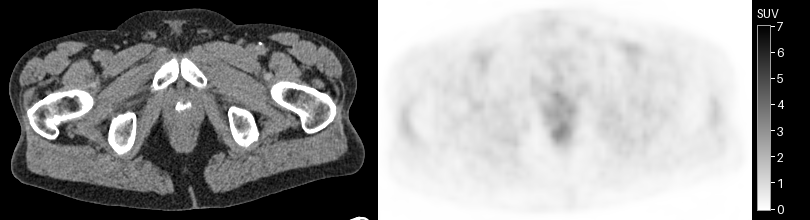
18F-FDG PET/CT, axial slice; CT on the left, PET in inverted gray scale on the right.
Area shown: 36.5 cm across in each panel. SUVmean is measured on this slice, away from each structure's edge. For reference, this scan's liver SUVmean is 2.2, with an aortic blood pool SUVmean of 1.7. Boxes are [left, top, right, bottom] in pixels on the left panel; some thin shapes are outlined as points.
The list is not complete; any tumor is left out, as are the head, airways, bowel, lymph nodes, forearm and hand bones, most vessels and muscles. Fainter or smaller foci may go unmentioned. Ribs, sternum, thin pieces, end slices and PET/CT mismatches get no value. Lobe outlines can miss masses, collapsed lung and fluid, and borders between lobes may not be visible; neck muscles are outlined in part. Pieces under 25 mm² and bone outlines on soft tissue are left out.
The slice passes through the pelvis.
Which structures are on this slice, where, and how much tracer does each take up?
The left gluteus maximus is at [208, 131, 342, 190], SUVmean about 0.6. The right gluteus maximus is at [29, 140, 170, 193], SUVmean about 0.6. Left iliopsoas, [271, 52, 299, 77], SUVmean about 0.7. Right iliopsoas [65, 60, 91, 83]: SUVmean about 0.8. Left ischium [228, 106, 258, 146]: SUVmean about 1.2. The left pubic bone is at [182, 58, 205, 88], SUVmean about 1.0. Right ischium, [108, 112, 136, 154], SUVmean about 1.1. Right pubic bone [152, 60, 178, 90]: SUVmean about 1.0. Left femur, [270, 81, 335, 132], SUVmean about 0.5. The right femur is at [27, 89, 93, 138], SUVmean about 0.6.